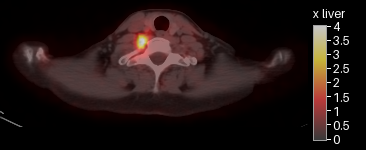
FDG PET/CT, axial view; PET fused with CT.
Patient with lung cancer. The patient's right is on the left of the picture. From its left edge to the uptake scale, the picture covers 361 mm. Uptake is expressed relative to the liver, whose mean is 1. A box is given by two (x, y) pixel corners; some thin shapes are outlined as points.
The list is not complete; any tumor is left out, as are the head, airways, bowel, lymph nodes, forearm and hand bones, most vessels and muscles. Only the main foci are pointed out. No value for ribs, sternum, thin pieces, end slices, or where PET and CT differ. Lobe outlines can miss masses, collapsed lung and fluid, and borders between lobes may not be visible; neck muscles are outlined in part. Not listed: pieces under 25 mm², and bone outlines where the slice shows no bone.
The slice passes through the thoracic inlet.
[{"structure": "left lobe of the thyroid", "location": "(168, 17)-(178, 33)"}, {"structure": "right lobe of the thyroid", "location": "(145, 15)-(156, 29)"}, {"structure": "left paraspinal muscles", "location": "(163, 70)-(182, 90)", "uptake": "about 0.3 x liver"}, {"structure": "right paraspinal muscles", "location": "(131, 67)-(151, 87)", "uptake": "about 0.3 x liver"}, {"structure": "vertebrae (parts of two levels)", "location": "(147, 38)-(168, 51) and outline (146, 50) (152, 51) (148, 58) (155, 66) (162, 65) (169, 54) (185, 58) (188, 64) (165, 63) (156, 69) (154, 65) (145, 63) (127, 65) (131, 58) and (152, 64)-(167, 77)"}, {"structure": "right rib", "location": "(119, 45)-(144, 64)"}, {"structure": "left rib", "location": "(190, 58)-(195, 63)"}]
Focal uptake in the lower neck, right of the midline, next to the spine and a right rib, at (135, 32)-(149, 49): peak above the display maximum of 4 x liver.